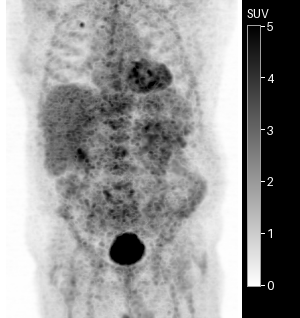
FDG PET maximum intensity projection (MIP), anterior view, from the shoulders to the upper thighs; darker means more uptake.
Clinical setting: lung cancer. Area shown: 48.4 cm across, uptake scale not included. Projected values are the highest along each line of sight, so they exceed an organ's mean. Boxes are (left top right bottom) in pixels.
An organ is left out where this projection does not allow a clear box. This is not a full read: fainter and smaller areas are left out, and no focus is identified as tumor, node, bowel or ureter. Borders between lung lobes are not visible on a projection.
Organs that stand out:
Heart: (90 44 172 101); peak above SUV 5, the top of the scale
Liver: (39 82 141 180); projected value about SUV 2.9
Right kidney: (58 109 97 167); peak SUV 4.7 in this picture
Left kidney: (136 116 176 173); peak above SUV 5, the top of the scale
Urinary bladder: (107 232 145 270); peak above SUV 5, the top of the scale
A focus of increased uptake lies in the lower neck, near the midline, at (113 4 118 14); peak SUV 3.9 in this picture.
Further increased uptake at (148 134 158 143) and (154 122 159 131) (highest among them: peak SUV 4.7 in this picture) lies outside the named organs, though on this projection it may overlap them. There is also increased uptake at (76 148 86 162) and (102 190 110 200) on this projection (highest among them: peak above SUV 5, the top of the scale).